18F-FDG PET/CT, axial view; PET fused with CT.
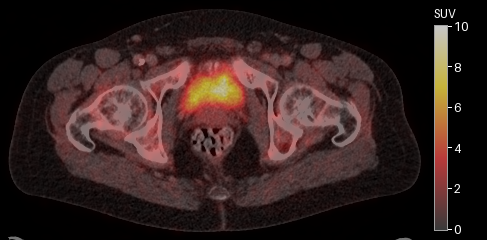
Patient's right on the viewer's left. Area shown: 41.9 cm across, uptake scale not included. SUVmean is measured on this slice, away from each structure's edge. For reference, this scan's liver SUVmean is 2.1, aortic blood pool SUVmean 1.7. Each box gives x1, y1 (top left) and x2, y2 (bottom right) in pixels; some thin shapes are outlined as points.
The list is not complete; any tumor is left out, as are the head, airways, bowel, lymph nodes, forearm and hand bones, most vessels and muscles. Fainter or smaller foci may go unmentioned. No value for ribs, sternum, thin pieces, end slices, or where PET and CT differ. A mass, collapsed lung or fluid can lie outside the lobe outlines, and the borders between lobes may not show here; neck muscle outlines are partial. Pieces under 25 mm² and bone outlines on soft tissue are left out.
Pelvis.
The urinary bladder is at x1=178 y1=63 x2=246 y2=109, peak SUV 9.2 in this picture. Left femoral artery: x1=282 y1=56 x2=290 y2=64. The right femoral artery is at x1=133 y1=54 x2=143 y2=65. Left femoral vein at x1=268 y1=54 x2=281 y2=65. Right femoral vein at x1=145 y1=54 x2=156 y2=65. Left gluteus maximus x1=240 y1=140 x2=372 y2=204: SUVmean 0.7. Right gluteus maximus x1=63 y1=149 x2=195 y2=208: SUVmean 0.7. Left iliopsoas x1=291 y1=62 x2=327 y2=90: SUVmean 1.0. The right iliopsoas is at x1=102 y1=63 x2=132 y2=81, SUVmean 0.9. The left acetabulum, superior pubic ramus and ischium are at outline 237,57 275,80 273,111 276,114 281,112 282,116 300,126 301,135 287,158 274,161 268,155 271,139 267,96 261,88 247,87 237,81 227,70 228,63, SUVmean 1.6. Right acetabulum, superior pubic ramus and ischium, outline 185,60 192,65 186,81 179,87 170,88 159,102 161,145 166,152 166,162 150,161 139,155 136,146 125,139 134,129 146,125 156,113 156,100 140,82 166,74, SUVmean 1.9. The coccyx or lowest sacrum is at x1=210 y1=186 x2=226 y2=199. The left femur is at x1=279 y1=83 x2=360 y2=146, SUVmean 0.8. Right femur x1=66 y1=84 x2=148 y2=150: SUVmean 1.1.